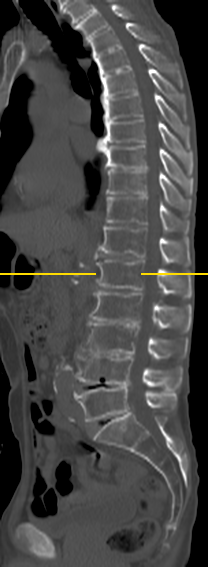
The yellow line on this side view shows where the following axial slice lies.
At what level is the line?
The line runs through the body of L1.
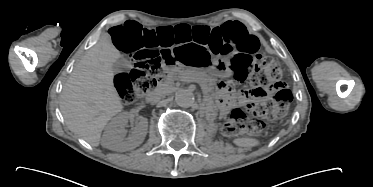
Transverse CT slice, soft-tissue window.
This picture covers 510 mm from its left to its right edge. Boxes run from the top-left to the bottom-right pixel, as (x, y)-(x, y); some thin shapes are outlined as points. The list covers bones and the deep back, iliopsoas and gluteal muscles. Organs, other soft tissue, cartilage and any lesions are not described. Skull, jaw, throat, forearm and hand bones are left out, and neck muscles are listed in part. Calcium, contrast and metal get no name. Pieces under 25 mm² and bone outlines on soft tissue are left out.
Structures:
L1 vertebra: outline (174, 109) (184, 111) (192, 117) (195, 125) (193, 141) (195, 146) (207, 155) (195, 152) (179, 154) (175, 175) (172, 174) (175, 167) (173, 153) (156, 151) (147, 154) (162, 142) (161, 116)
Left 7th rib: (277, 46)-(285, 57)
Left 8th rib: (293, 72)-(298, 80)
Left 9th rib: (297, 91)-(301, 99)
Left 10th rib: (292, 111)-(298, 122)
Left 11th rib: (268, 137)-(278, 146)
Right 7th rib: (85, 39)-(94, 48)
Right 8th rib: (68, 61)-(73, 71)
Right 9th rib: (57, 82)-(60, 91)
Right 10th rib: (56, 108)-(62, 121)
Right 11th rib: (79, 139)-(91, 148)
Left humerus: (336, 79)-(354, 97)
Right humerus: (15, 46)-(37, 71)
Left deep back muscles: (179, 154)-(230, 172)
Right deep back muscles: (126, 155)-(172, 171)
Left psoas: (199, 130)-(204, 141)
Right psoas: (150, 130)-(157, 142)